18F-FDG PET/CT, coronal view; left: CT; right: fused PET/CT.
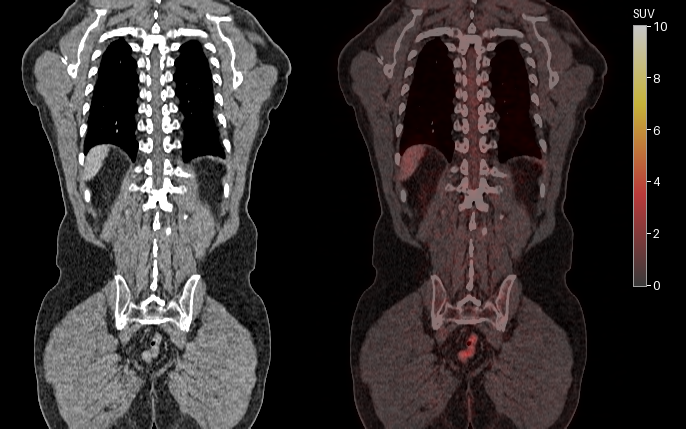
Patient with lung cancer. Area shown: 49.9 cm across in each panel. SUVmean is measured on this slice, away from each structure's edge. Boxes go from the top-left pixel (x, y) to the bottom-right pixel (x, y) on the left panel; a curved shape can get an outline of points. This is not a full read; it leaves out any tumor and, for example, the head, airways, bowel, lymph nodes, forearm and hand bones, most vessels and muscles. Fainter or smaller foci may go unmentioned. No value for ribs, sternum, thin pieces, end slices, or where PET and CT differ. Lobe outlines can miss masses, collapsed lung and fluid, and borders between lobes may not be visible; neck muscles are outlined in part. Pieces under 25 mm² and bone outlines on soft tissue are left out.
The plane lies in the back part of the trunk.
Structures:
Liver: (83, 144) to (107, 179); SUVmean about 1.3
Left lower lobe: (173, 43) to (222, 158); SUVmean about 0.5
Right lower lobe: (85, 41) to (138, 158); SUVmean about 0.3
Left deep back muscles: (158, 195) to (194, 299) and (158, 6) to (179, 33); SUVmean about 0.6
Right deep back muscles: (113, 197) to (152, 299) and (131, 4) to (153, 33); SUVmean about 0.6
Left gluteus maximus: (168, 298) to (248, 428); SUVmean about 0.5
Right gluteus maximus: (52, 292) to (139, 428); SUVmean about 0.4
Left gluteus medius: (194, 283) to (207, 312); SUVmean about 0.5
Right gluteus medius: (105, 279) to (114, 299)
Left ilium: (179, 275) to (198, 331); SUVmean about 0.9
Right ilium: (115, 275) to (129, 327); SUVmean about 0.8
Sacrum: (119, 294) to (184, 331); SUVmean about 0.8
Left scapula: outline (207, 15) (210, 17) (228, 17) (228, 20) (219, 21) (218, 27) (221, 35) (227, 37) (231, 43) (234, 52) (234, 70) (239, 71) (242, 77) (236, 87) (233, 87) (232, 52) (229, 45) (219, 35) (217, 24) (209, 20); SUVmean about 0.5
Right scapula: outline (97, 11) (104, 11) (104, 14) (98, 17) (95, 27) (87, 32) (82, 48) (79, 51) (76, 74) (75, 76) (70, 76) (66, 64) (77, 63) (77, 51) (80, 41) (89, 26) (96, 20); SUVmean about 0.5
Vertebrae (parts of 16 levels): (154, 11) to (156, 18) and (152, 24) to (158, 33) and (135, 28) to (144, 36) and (169, 30) to (175, 36) and (143, 36) to (164, 46) and (140, 45) to (151, 53) and (158, 45) to (170, 55) and (160, 56) to (164, 68) and (145, 58) to (149, 68) and (146, 75) to (150, 85) and (160, 75) to (163, 83) and (161, 90) to (165, 100) and (147, 92) to (150, 100) and (145, 105) to (151, 115) and (161, 105) to (168, 115) and (162, 118) to (170, 134) and (146, 120) to (152, 132) and (145, 137) to (152, 151) and (163, 137) to (170, 151) and (143, 159) to (151, 173) and (163, 159) to (171, 173) and (141, 178) to (149, 190) and outline (165, 178) (170, 180) (171, 186) (175, 189) (180, 185) (184, 185) (184, 192) (178, 192) (177, 190) (169, 192) (166, 190) (164, 193) (167, 202) (166, 209) (160, 207) (157, 199) (153, 207) (148, 205) (148, 200) (154, 194) (152, 192) (153, 189) (161, 189) and (129, 184) to (135, 190) and (143, 204) to (145, 209) and (168, 204) to (171, 211) and (153, 214) to (158, 229) and (153, 240) to (156, 256) and (153, 262) to (156, 276) and (150, 279) to (156, 289); SUVmean about 0.8
Right ribs: (100, 28) to (133, 40) and (127, 43) to (139, 50) and (92, 51) to (100, 59) and (138, 58) to (143, 66) and (89, 67) to (96, 76) and (140, 71) to (144, 81) and (86, 84) to (92, 95) and (140, 88) to (145, 96) and (83, 103) to (88, 113) and (138, 103) to (144, 113) and (138, 120) to (143, 130) and (80, 124) to (85, 134) and (139, 141) to (144, 151) and (80, 152) to (83, 164) and (136, 167) to (140, 171) and (85, 189) to (89, 199)
Left ribs: (177, 28) to (205, 36) and (170, 43) to (178, 50) and (204, 43) to (213, 51) and (166, 56) to (173, 66) and (210, 58) to (217, 66) and (165, 71) to (171, 81) and (213, 75) to (219, 85) and (166, 86) to (173, 96) and (214, 94) to (221, 106) and (169, 103) to (176, 111) and (218, 114) to (224, 126) and (171, 120) to (178, 128) and (223, 139) to (228, 151) and (172, 141) to (179, 147) and (174, 167) to (189, 177) and (224, 182) to (227, 196)